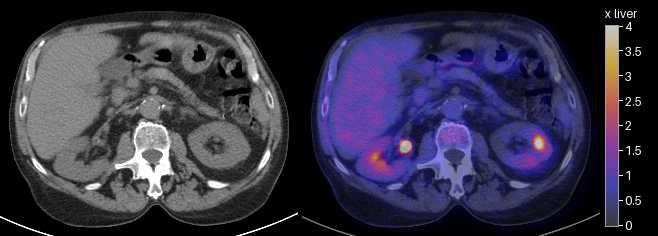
18F-FDG PET/CT, axial slice; CT on the left, PET fused with CT on the right.
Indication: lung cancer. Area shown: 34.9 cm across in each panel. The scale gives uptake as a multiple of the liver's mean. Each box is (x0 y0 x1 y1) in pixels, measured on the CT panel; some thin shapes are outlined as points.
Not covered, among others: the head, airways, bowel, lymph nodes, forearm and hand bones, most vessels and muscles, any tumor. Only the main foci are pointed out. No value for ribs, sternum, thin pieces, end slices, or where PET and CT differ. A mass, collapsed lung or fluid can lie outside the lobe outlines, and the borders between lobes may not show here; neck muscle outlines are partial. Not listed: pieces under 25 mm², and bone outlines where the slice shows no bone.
Abdominal level.
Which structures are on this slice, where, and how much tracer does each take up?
| Structure | Location | Uptake |
|---|---|---|
| left adrenal gland | (179 107 191 113) | - |
| gallbladder | (99 66 104 71) | - |
| left kidney | (188 122 249 167) | - |
| right kidney | (54 136 108 180) | mean uptake 1.5 times the liver's |
| liver | (27 34 120 158) and (140 33 194 47) | here 1.1 times the whole liver's mean |
| pancreas | outline 151,67 164,68 171,72 194,94 195,101 191,102 175,84 164,79 162,74 154,79 132,78 127,84 128,75 139,74 and (203 108 210 113) | - |
| spleen | (251 92 265 114) | - |
| stomach | (135 43 214 73) | mean uptake 0.6 times the liver's |
| aorta | (140 97 161 117) | mean uptake 0.8 times the liver's |
| inferior vena cava | (119 104 127 110) | - |
| portal and splenic vein | (128 79 137 87) | - |
| left deep back muscles | (163 171 218 209) | mean uptake 0.3 times the liver's |
| right deep back muscles | (86 175 145 209) | mean uptake 0.4 times the liver's |
| left psoas | (173 134 184 157) | - |
| right psoas | (118 134 130 158) | mean uptake 0.7 times the liver's |
| vertebrae (parts of two levels) | (115 123 172 179) and (141 165 165 197) | mean uptake 1.1 times the liver's |
| right ribs | (19 102 26 116) and (32 158 45 174) and (85 184 99 189) | - |
| left ribs | (266 95 273 107) and (259 150 269 169) and (208 181 227 187) | - |
On PET there is increased uptake at (231 135 242 150), in or next to the left kidney (peak over 4 x liver, where the scale ends). On PET there is increased uptake at (68 152 83 169) and (97 140 109 153), in or next to the right kidney (brightest of these: peak over 4 x liver, where the scale ends).